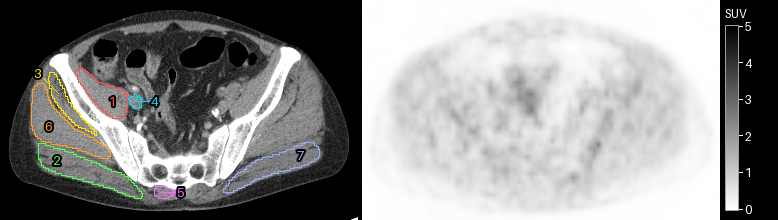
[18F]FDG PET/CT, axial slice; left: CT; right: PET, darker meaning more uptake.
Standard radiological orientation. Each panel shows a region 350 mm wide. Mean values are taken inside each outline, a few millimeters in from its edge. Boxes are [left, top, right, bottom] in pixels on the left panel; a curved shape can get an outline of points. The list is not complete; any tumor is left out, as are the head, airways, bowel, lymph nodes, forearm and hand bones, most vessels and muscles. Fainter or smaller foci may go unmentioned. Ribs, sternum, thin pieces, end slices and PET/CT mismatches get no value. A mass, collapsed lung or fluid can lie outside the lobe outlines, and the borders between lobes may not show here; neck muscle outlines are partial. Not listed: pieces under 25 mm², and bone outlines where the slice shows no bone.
Pelvis.
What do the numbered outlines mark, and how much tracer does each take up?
1: right iliopsoas, SUVmean about 0.8
2: right gluteus maximus, SUVmean about 0.7
3: right gluteus minimus, SUVmean about 0.8
4: right iliac vein
5: right deep back muscles
6: right gluteus medius, SUVmean about 0.8
7: left gluteus maximus, SUVmean about 0.7
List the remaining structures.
Left iliac artery: [218, 86, 224, 95]
Right iliac artery: [131, 86, 137, 91]
Left iliac vein: [218, 100, 227, 113]
Left deep back muscles: [189, 186, 207, 198]
Left gluteus medius: outline 306,72 310,72 318,83 321,114 318,128 304,138 251,155 251,146 263,132 299,101 300,82; SUVmean about 0.9
Left gluteus minimus: outline 294,63 299,63 304,71 293,102 278,119 262,125 262,120 282,98 289,68; SUVmean about 0.9
Left iliopsoas: [223, 52, 279, 116]; SUVmean about 0.9
Left ilium: outline 282,48 293,48 299,59 288,68 278,102 254,126 244,155 222,178 220,172 229,125 245,116 262,98 279,67; SUVmean about 1.2
Right ilium: outline 57,54 67,54 68,67 88,99 127,129 134,162 130,176 118,164 102,134 72,104 65,82 57,69 49,64; SUVmean about 1.1
Sacrum: [129, 128, 227, 188]; SUVmean about 0.9